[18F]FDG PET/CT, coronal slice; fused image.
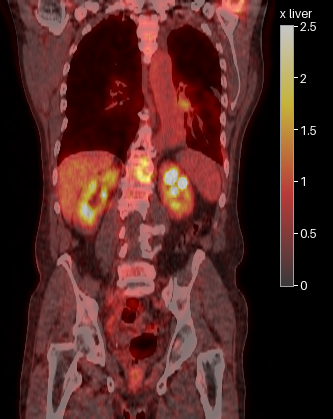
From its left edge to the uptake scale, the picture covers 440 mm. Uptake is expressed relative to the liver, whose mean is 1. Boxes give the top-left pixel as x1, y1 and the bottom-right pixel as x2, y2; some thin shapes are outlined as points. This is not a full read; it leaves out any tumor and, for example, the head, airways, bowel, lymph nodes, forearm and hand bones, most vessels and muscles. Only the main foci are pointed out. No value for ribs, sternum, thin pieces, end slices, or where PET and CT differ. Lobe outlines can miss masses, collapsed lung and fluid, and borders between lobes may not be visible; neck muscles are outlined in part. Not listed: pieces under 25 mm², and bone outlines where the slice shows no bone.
The plane lies in the back part of the trunk.
| Structure | Location | Uptake |
|---|---|---|
| left kidney | x1=158 y1=163 x2=194 y2=218 | mean uptake 2.1 times the liver's |
| right kidney | x1=73 y1=169 x2=118 y2=234 | mean uptake 1.5 times the liver's |
| liver | x1=59 y1=150 x2=112 y2=221 | mean uptake on this slice 1.1 times the whole liver's mean |
| right lower lobe | x1=58 y1=59 x2=142 y2=165 | mean uptake 0.3 times the liver's |
| left upper lobe | x1=167 y1=25 x2=221 y2=90 | mean uptake 0.3 times the liver's |
| right upper lobe | x1=68 y1=16 x2=139 y2=83 | mean uptake 0.3 times the liver's |
| spleen | x1=176 y1=150 x2=221 y2=199 | mean uptake 0.7 times the liver's |
| aorta | x1=149 y1=50 x2=181 y2=149 | mean uptake 0.8 times the liver's |
| left gluteus medius | x1=195 y1=260 x2=232 y2=343 | mean uptake 0.3 times the liver's |
| right gluteus medius | x1=37 y1=266 x2=66 y2=343 | mean uptake 0.3 times the liver's |
| left gluteus minimus | x1=193 y1=306 x2=212 y2=346 | mean uptake 0.3 times the liver's |
| right gluteus minimus | x1=53 y1=281 x2=76 y2=340 | mean uptake 0.4 times the liver's |
| left psoas | x1=151 y1=194 x2=166 y2=224 | - |
| left iliacus | x1=176 y1=263 x2=190 y2=284 | - |
| right psoas | x1=96 y1=194 x2=117 y2=268 | mean uptake 0.3 times the liver's |
| right iliopsoas | x1=73 y1=266 x2=97 y2=296 | mean uptake 0.4 times the liver's |
| left ilium, acetabulum and ischium | outline 197,250 202,250 204,259 199,263 188,297 190,318 196,343 190,355 187,355 186,359 180,363 179,368 167,375 164,393 158,393 157,378 161,378 165,374 167,353 177,324 175,313 172,312 169,305 173,296 173,288 175,281 178,288 186,288 189,284 192,277 192,263 | mean uptake 0.2 times the liver's |
| right ilium and acetabulum | outline 63,253 67,253 69,256 71,271 77,287 80,291 85,291 87,296 96,303 96,324 103,344 104,365 99,365 98,362 91,362 88,359 88,353 92,349 92,344 88,338 73,334 77,318 77,303 68,272 60,262 58,265 58,260 | mean uptake 0.4 times the liver's |
| right ischium | x1=108 y1=378 x2=113 y2=390 | - |
| sacrum | x1=126 y1=285 x2=153 y2=296 and x1=162 y1=281 x2=172 y2=305 | - |
| left clavicle | x1=192 y1=0 x2=203 y2=8 | - |
| right clavicle | x1=85 y1=3 x2=98 y2=12 | - |
| left femur | x1=195 y1=350 x2=224 y2=418 | mean uptake 0.2 times the liver's |
| right femur | x1=46 y1=331 x2=94 y2=418 | mean uptake 0.2 times the liver's |
| left humerus | x1=222 y1=0 x2=243 y2=15 | mean uptake 1.0 times the liver's |
| right humerus | x1=36 y1=0 x2=65 y2=27 | mean uptake 0.2 times the liver's |
| left scapula | outline 204,3 210,3 210,5 211,6 213,6 213,8 214,9 218,9 219,8 219,6 221,6 221,8 223,9 223,12 224,13 226,13 226,15 227,16 237,16 237,21 236,22 235,27 233,28 233,30 232,31 232,40 233,41 233,46 235,50 235,58 236,59 236,65 237,66 238,77 239,78 239,90 238,91 239,96 238,96 237,97 237,99 235,100 235,105 233,106 233,108 232,108 231,103 233,103 234,102 234,97 235,97 236,96 236,94 238,93 238,72 236,71 236,66 234,65 234,63 233,62 233,53 232,52 231,47 230,46 230,41 228,40 228,38 227,37 227,34 225,33 225,31 223,30 223,28 221,27 221,25 220,24 219,19 217,18 217,16 215,12 213,13 212,18 206,18 205,13 203,12 203,6 204,5 | mean uptake 0.3 times the liver's |
| right scapula | x1=75 y1=6 x2=85 y2=21 and x1=50 y1=16 x2=68 y2=33 | mean uptake 0.6 times the liver's |
| vertebrae (parts of 14 levels) | x1=140 y1=0 x2=144 y2=2 and x1=150 y1=0 x2=154 y2=2 and x1=121 y1=0 x2=142 y2=12 and x1=154 y1=0 x2=174 y2=12 and x1=138 y1=16 x2=158 y2=33 and x1=140 y1=31 x2=156 y2=46 and x1=143 y1=47 x2=155 y2=58 and x1=141 y1=125 x2=149 y2=130 and x1=133 y1=131 x2=150 y2=146 and x1=128 y1=150 x2=154 y2=168 and x1=122 y1=166 x2=151 y2=183 and x1=118 y1=184 x2=149 y2=205 and x1=118 y1=206 x2=145 y2=218 and x1=140 y1=225 x2=164 y2=237 and x1=119 y1=228 x2=124 y2=237 and x1=141 y1=241 x2=160 y2=255 and x1=119 y1=244 x2=126 y2=255 and x1=118 y1=263 x2=154 y2=287 | mean uptake 0.8 times the liver's away from the focus |
| right ribs | x1=105 y1=3 x2=123 y2=12 and x1=131 y1=16 x2=136 y2=21 and x1=83 y1=25 x2=89 y2=33 and x1=69 y1=47 x2=75 y2=55 and x1=64 y1=66 x2=68 y2=74 and x1=61 y1=84 x2=65 y2=96 and x1=61 y1=100 x2=66 y2=112 and x1=61 y1=119 x2=66 y2=130 and x1=54 y1=141 x2=59 y2=155 and x1=53 y1=169 x2=56 y2=183 and x1=55 y1=203 x2=58 y2=212 | - |
| left ribs | x1=158 y1=16 x2=165 y2=21 and x1=202 y1=25 x2=210 y2=33 and x1=216 y1=44 x2=221 y2=52 and x1=219 y1=59 x2=225 y2=71 and x1=221 y1=78 x2=226 y2=87 and x1=222 y1=94 x2=226 y2=105 and x1=220 y1=113 x2=224 y2=124 and x1=220 y1=131 x2=224 y2=146 and x1=225 y1=159 x2=228 y2=174 and x1=219 y1=194 x2=224 y2=205 | - |
On PET there is increased uptake at x1=165 y1=169 x2=176 y2=183, x1=170 y1=178 x2=186 y2=196 and x1=173 y1=203 x2=176 y2=205, in or next to the left kidney (highest among them: peak above 2.5 times the liver's mean, the top of the scale). On PET there is increased uptake at x1=81 y1=203 x2=93 y2=218, x1=91 y1=184 x2=94 y2=190 and x1=102 y1=191 x2=106 y2=199, in or next to the right kidney (highest among them: peak above 2.5 times the liver's mean, the top of the scale).
A focus of increased uptake lies in the spine, at x1=138 y1=175 x2=141 y2=177; peak uptake 2.1 times the liver's mean.